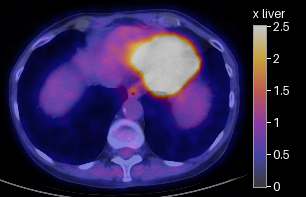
PET/CT with FDG, transverse slice; PET fused with CT.
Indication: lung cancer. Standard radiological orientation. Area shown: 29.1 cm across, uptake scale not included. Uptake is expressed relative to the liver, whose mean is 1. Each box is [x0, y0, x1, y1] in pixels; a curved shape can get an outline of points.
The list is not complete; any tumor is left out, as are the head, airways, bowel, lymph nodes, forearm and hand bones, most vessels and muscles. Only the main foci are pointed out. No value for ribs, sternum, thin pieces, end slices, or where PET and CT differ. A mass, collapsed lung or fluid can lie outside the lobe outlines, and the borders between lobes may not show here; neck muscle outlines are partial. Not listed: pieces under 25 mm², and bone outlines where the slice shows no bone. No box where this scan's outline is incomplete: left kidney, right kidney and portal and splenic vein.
Level of the lung bases and upper abdomen.
| Structure | Location | Uptake |
|---|---|---|
| liver | outline 125,26 138,28 147,34 128,39 121,49 116,50 116,57 125,68 119,72 98,69 93,73 86,73 77,63 77,59 80,56 98,58 109,34 116,28 and [42, 70, 80, 112] | here 0.9 times the whole liver's mean |
| left lower lobe | outline 207,52 211,55 220,54 228,74 228,113 225,122 201,153 179,160 163,158 152,149 145,136 145,113 141,99 148,93 155,98 166,99 161,110 162,119 177,131 187,132 198,128 211,115 217,96 212,87 212,75 203,67 204,54 | mean uptake 0.4 times the liver's |
| right lower lobe | [17, 42, 126, 164] | mean uptake 0.3 times the liver's |
| right middle lobe | [47, 31, 82, 44] | - |
| left upper lobe | [208, 49, 219, 54] | - |
| spleen | [175, 86, 208, 122] | mean uptake 0.9 times the liver's |
| myocardium | [159, 69, 174, 82] | peak above 2.5 times the liver's mean, the top of the scale |
| right ventricle | [157, 41, 177, 57] | - |
| aorta | [124, 99, 143, 119] | mean uptake 0.7 times the liver's |
| inferior vena cava | [93, 70, 120, 87] | mean uptake 0.8 times the liver's |
| left deep back muscles | [132, 162, 172, 180] | mean uptake 0.7 times the liver's |
| right deep back muscles | [87, 165, 122, 179] | mean uptake 0.8 times the liver's |
| vertebra | [108, 120, 142, 148] and outline 134,157 139,157 141,160 129,168 128,173 130,179 125,181 123,179 124,170 122,166 112,160 118,158 126,161 | - |
| right ribs | [16, 67, 22, 80] and [14, 102, 18, 119] and [36, 149, 51, 162] and [79, 163, 93, 168] | - |
| left ribs | [210, 39, 223, 51] and [225, 64, 231, 76] and [229, 92, 233, 107] and [210, 131, 223, 149] and [165, 161, 182, 165] | - |